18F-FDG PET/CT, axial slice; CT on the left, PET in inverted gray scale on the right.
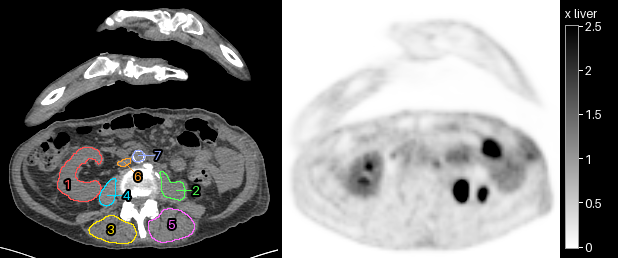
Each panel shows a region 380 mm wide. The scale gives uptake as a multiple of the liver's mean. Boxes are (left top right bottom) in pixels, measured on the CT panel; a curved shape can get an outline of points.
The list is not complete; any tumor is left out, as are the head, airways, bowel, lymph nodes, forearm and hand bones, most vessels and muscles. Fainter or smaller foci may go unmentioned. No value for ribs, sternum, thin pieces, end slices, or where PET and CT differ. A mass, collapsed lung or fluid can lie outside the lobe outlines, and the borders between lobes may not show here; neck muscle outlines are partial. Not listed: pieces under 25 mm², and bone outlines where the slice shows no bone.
Abdominal level.
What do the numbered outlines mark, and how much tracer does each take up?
1: right kidney
2: left psoas, mean uptake 0.6 times the liver's away from the focus
3: right deep back muscles, mean uptake 0.3 times the liver's
4: right psoas, mean uptake 0.3 times the liver's
5: left deep back muscles, mean uptake 0.3 times the liver's
6: inferior vena cava
7: aorta, mean uptake 0.9 times the liver's
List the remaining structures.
Vertebrae (parts of two levels): (122 169 151 197) and (145 200 158 216) and (121 201 133 220) and (126 205 152 237); mean uptake 0.4 times the liver's
Increased uptake in or close to the right kidney lies at (77 179 85 182) and (84 162 90 169); highest among them: peak above 2.5 times the liver's mean, the top of the scale.
There is a focus of increased uptake at the edge of the left psoas (peak above 2.5 times the liver's mean, the top of the scale), at (171 180 186 202).
There is also increased uptake at (201 140 218 157) and (196 188 204 200) (brightest of these: peak above 2.5 times the liver's mean, the top of the scale), outside the named organs.